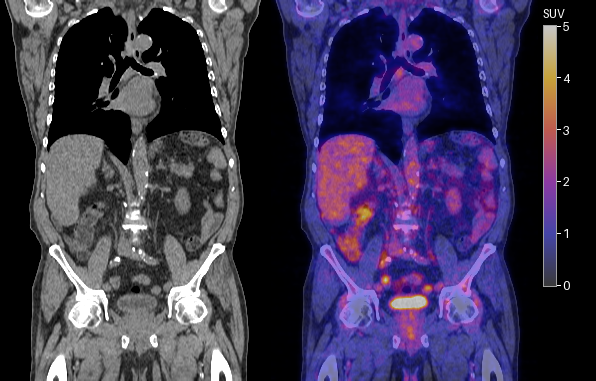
PET/CT with FDG, coronal view; CT on the left, PET fused with CT on the right.
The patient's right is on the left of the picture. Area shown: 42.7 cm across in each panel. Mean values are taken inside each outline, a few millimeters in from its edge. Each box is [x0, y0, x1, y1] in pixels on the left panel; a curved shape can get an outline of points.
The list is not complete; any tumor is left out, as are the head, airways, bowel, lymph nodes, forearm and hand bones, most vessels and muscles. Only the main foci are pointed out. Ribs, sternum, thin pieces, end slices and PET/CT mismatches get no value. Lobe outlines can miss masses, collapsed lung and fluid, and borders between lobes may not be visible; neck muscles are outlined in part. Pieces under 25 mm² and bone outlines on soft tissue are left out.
The plane lies in the middle of the trunk.
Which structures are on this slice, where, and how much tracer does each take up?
The left adrenal gland is at [156, 160, 165, 168]. Right adrenal gland: [102, 158, 113, 177]. The urinary bladder is at [117, 295, 156, 312], peak above SUV 5, the top of the scale. The left kidney is at [174, 186, 190, 213]. Liver, [45, 133, 103, 224], SUVmean 2.5. The left lower lobe is at [147, 66, 223, 142], SUVmean 0.4, well below the liver. The right lower lobe is at [47, 75, 129, 162], SUVmean 0.5, well below the liver. Right middle lobe, [53, 83, 89, 106], SUVmean 0.6, well below the liver. The left upper lobe is at [137, 9, 205, 78], SUVmean 0.4, well below the liver. The right upper lobe is at [55, 8, 126, 89], SUVmean 0.4, well below the liver. Pancreas, [171, 165, 193, 177], SUVmean 1.5, below the liver. Spleen [207, 146, 225, 168]: SUVmean 1.8, below the liver. Left atrium, [118, 83, 151, 112], SUVmean 1.9, below the liver. Aorta [132, 135, 147, 194] and [137, 36, 150, 48]: SUVmean 2.1, below the liver. The left iliac artery is at [139, 250, 158, 264] and [167, 280, 171, 284]. The right iliac artery is at [109, 257, 119, 266] and [102, 283, 106, 286]. The left common iliac vein is at [124, 248, 141, 260]. Left iliac or femoral vein at [163, 282, 170, 290]. The right common iliac vein is at [116, 244, 125, 254]. Right iliac vein at [104, 283, 110, 290]. Portal and splenic vein: [170, 160, 178, 166]. Pulmonary artery: [151, 64, 164, 74]. The left gluteus medius is at [219, 268, 230, 290], SUVmean 0.9. Right gluteus medius [41, 267, 54, 301]: SUVmean 1.0. Left gluteus minimus [204, 259, 221, 296]: SUVmean 1.0. Right gluteus minimus, [52, 259, 68, 297], SUVmean 1.1. Left iliopsoas, [163, 235, 209, 284] and [201, 328, 209, 339], SUVmean 1.1. Right iliopsoas, [66, 235, 110, 288] and [68, 334, 75, 342], SUVmean 1.1. Left ilium and acetabulum outline 216,242 223,246 223,250 212,259 206,271 202,274 197,287 197,296 183,297 175,307 174,305 171,308 170,316 167,316 167,298 172,287 185,285 194,277 199,268 207,262 210,250: SUVmean 1.6. Left inferior pubic (ischiopubic) ramus: [149, 334, 157, 346]. Right ilium and acetabulum, outline 53,244 58,244 68,266 81,282 90,289 101,289 103,291 106,298 107,320 104,312 101,309 99,311 92,303 78,303 76,285 69,279 59,261 49,252 49,248, SUVmean 1.3. The right inferior pubic (ischiopubic) ramus is at [121, 336, 128, 348]. Left femur, [175, 297, 206, 324] and [211, 349, 231, 380], SUVmean 0.7. Right femur, [68, 300, 100, 327] and [46, 353, 65, 380], SUVmean 0.8. Left humerus, [208, 0, 225, 12], SUVmean 1.2. The right humerus is at [24, 0, 51, 18], SUVmean 1.0. The vertebrae (parts of two levels) are at [132, 203, 137, 205] and [126, 210, 139, 219] and outline 132,223 135,225 146,225 145,228 138,229 136,233 137,239 134,241 132,241 132,231 129,228 123,228 123,225 131,225. Right ribs at [87, 9, 96, 14] and [68, 21, 78, 25] and [57, 38, 61, 44] and [53, 54, 56, 63] and [51, 69, 54, 76] and [49, 83, 53, 89] and [49, 96, 53, 104] and [47, 114, 51, 123] and [43, 137, 46, 145] and [41, 163, 43, 170]. Left ribs: [163, 8, 172, 12] and [182, 17, 192, 23] and [196, 30, 201, 37] and [202, 43, 206, 50] and [206, 58, 211, 65] and [208, 71, 213, 80] and [210, 86, 216, 97] and [215, 105, 220, 115] and [221, 128, 225, 136] and [229, 158, 232, 166].
There is also increased uptake at [90, 208, 97, 219] (peak SUV 4.5 in this picture), outside the named organs.